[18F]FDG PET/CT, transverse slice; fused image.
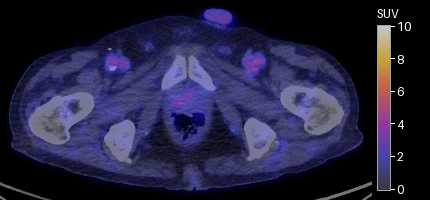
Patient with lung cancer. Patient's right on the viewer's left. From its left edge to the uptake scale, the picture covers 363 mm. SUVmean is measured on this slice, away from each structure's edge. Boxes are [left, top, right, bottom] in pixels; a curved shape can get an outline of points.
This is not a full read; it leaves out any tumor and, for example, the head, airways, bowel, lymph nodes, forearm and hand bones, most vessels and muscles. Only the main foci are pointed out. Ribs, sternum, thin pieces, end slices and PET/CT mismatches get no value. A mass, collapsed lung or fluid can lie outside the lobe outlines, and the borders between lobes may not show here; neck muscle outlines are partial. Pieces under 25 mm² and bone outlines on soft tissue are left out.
Pelvis.
Left femoral artery at [256, 54, 264, 63]. Right femoral artery at [106, 55, 116, 69]. Left femoral vein: [243, 55, 253, 65]. Right femoral vein: [119, 58, 127, 66]. The left gluteus maximus is at [208, 141, 328, 174], SUVmean about 1.1. The right gluteus maximus is at [57, 147, 170, 177], SUVmean about 1.1. Left iliopsoas, [271, 64, 293, 82], SUVmean about 1.1. Right iliopsoas [79, 69, 100, 87]: SUVmean about 1.2. The left ischium is at [244, 118, 275, 159], SUVmean about 1.0. The left pubic bone is at [188, 53, 213, 90], SUVmean about 1.3. Right ischium [105, 120, 134, 161]: SUVmean about 1.0. The right pubic body is at [162, 53, 185, 89], SUVmean about 1.5. The left femur is at [280, 85, 342, 134], SUVmean about 0.7. Right femur [29, 91, 94, 143]: SUVmean about 0.7.